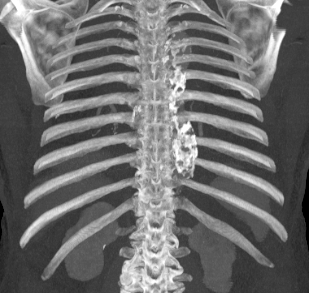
Thick-slab coronal CT projection of the posterior ribs.
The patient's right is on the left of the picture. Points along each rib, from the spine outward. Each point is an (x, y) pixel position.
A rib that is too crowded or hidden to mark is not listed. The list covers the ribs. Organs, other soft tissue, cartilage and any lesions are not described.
Right rib 1: (101, 4)
Right rib 2: (122, 11) (101, 13)
Right rib 3: (123, 26) (102, 27) (82, 32)
Right rib 4: (124, 43) (103, 43) (82, 48)
Right rib 5: (124, 59) (103, 60) (82, 66)
Right rib 6: (124, 77) (103, 78) (83, 83)
Right rib 7: (126, 98) (105, 100) (84, 104)
Right rib 8: (127, 118) (106, 119) (85, 124)
Right rib 9: (127, 138) (106, 141) (85, 147)
Right rib 10: (126, 157) (105, 165) (84, 172)
Right rib 11: (126, 182) (105, 189) (85, 198)
Right rib 12: (127, 205) (106, 219) (84, 233)
Left rib 1: (200, 3)
Left rib 2: (180, 9) (223, 22)
Left rib 3: (182, 27) (202, 26) (223, 31)
Left rib 4: (182, 42) (203, 42) (224, 47)
Left rib 5: (182, 58) (203, 59) (224, 64)
Left rib 6: (182, 75) (203, 76) (225, 82)
Left rib 7: (184, 95) (205, 96) (226, 102)
Left rib 8: (185, 116) (206, 118) (227, 123)
Left rib 9: (185, 138) (206, 141) (226, 147)
Left rib 10: (184, 157) (205, 163) (226, 171)
Left rib 11: (184, 181) (205, 189) (226, 197)
Left rib 12: (185, 204) (206, 219) (226, 230)